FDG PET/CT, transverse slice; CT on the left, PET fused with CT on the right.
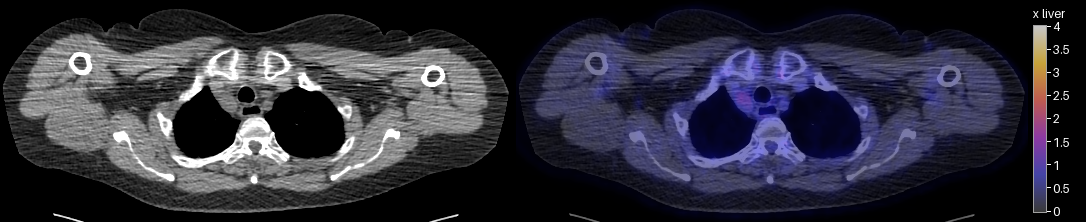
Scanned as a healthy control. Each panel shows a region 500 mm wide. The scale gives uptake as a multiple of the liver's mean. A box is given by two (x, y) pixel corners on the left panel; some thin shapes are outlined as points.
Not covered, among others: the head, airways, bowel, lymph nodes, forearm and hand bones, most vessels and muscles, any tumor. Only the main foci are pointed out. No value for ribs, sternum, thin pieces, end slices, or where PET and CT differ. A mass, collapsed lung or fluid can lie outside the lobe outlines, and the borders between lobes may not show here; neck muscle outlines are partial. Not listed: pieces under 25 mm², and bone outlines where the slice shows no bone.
Lower neck and top of the chest.
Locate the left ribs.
At (298, 74)-(320, 90) and (338, 106)-(350, 117) and (270, 133)-(288, 158) and (332, 137)-(353, 160).
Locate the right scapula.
Outline (118, 131) (125, 132) (133, 151) (145, 166) (160, 173) (170, 174) (173, 178) (167, 179) (144, 167) (126, 142) (115, 139) (114, 133).
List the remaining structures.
Left clavicle: (261, 52)-(291, 80); mean uptake 0.7 times the liver's
Right upper lobe: (175, 89)-(237, 156); mean uptake 0.3 times the liver's
Right clavicle: (204, 51)-(240, 79); mean uptake 0.6 times the liver's
Left deep back muscles: (258, 158)-(287, 179); mean uptake 0.4 times the liver's
Vertebrae (parts of two levels): (240, 117)-(268, 134) and (255, 137)-(285, 163) and (226, 138)-(253, 162) and (252, 175)-(256, 182)
Left humerus: (421, 65)-(444, 86); mean uptake 0.3 times the liver's
Right deep back muscles: (221, 158)-(250, 179); mean uptake 0.4 times the liver's
Right humerus: (69, 52)-(91, 74); mean uptake 0.3 times the liver's
Left upper lobe: (265, 89)-(343, 156); mean uptake 0.2 times the liver's
Right ribs: (180, 77)-(200, 100) and (158, 114)-(171, 136) and outline (238, 134) (239, 145) (223, 159) (212, 160) (199, 167) (186, 167) (172, 157) (174, 155) (194, 160) (213, 157) (229, 148)
Left scapula: (353, 128)-(399, 168) and (331, 166)-(351, 179)